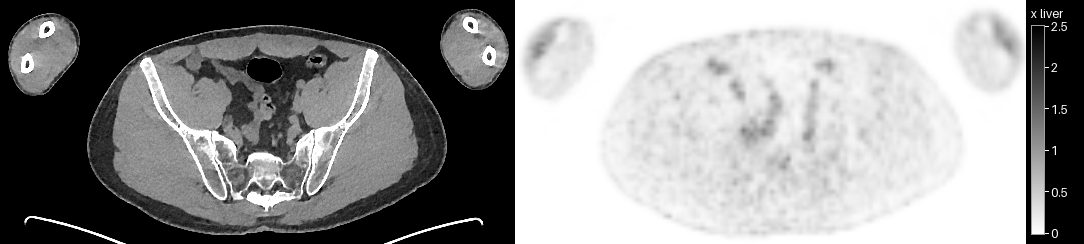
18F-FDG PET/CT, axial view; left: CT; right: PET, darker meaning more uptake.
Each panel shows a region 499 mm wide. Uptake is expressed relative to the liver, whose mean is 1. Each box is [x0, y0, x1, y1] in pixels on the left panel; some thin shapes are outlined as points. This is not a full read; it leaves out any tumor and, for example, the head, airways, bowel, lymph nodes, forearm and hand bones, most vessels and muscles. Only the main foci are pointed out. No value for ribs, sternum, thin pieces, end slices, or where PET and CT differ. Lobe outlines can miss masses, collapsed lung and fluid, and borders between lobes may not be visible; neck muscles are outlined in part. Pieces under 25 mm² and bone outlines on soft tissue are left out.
Pelvic level.
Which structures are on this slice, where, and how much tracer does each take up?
Outlined structures:
Left iliac artery: [297, 80, 304, 87]
Right iliac artery: [217, 80, 224, 87]
Left iliac vein: [293, 96, 301, 112]
Right iliac vein: [225, 88, 229, 101]
Left paraspinal muscles: [279, 204, 296, 215]
Right paraspinal muscles: [233, 200, 259, 216]; about 0.3 x liver
Left gluteus maximus: outline 405,143 412,147 412,161 395,178 329,212 311,213 311,202 337,177 364,167; about 0.2 x liver
Right gluteus maximus: outline 116,153 129,154 157,170 189,180 221,204 227,218 199,215 133,186 117,169; about 0.2 x liver
Left gluteus medius: outline 388,74 395,77 401,90 406,132 334,172 342,147 379,106; about 0.3 x liver
Right gluteus medius: [116, 83, 193, 173]; about 0.3 x liver
Left gluteus minimus: outline 377,62 384,68 378,104 372,115 353,129 354,122 367,107; about 0.3 x liver
Right gluteus minimus: outline 139,74 144,79 153,107 173,133 160,129 140,109 136,95 136,77; about 0.2 x liver
Left iliopsoas muscle: [299, 54, 363, 124]; about 0.2 x liver
Right iliopsoas muscle: [163, 68, 227, 127]; about 0.2 x liver
Left iliac bone: outline 367,49 376,50 377,58 365,109 346,130 322,186 309,195 306,187 312,169 314,132 334,124 346,114 357,92; about 0.3 x liver
Right iliac bone: outline 146,56 153,62 173,111 191,129 210,132 214,158 225,187 222,200 214,197 206,187 182,136 158,114 145,73 140,68 140,61; about 0.3 x liver
Sacrum: [212, 133, 313, 210]; about 0.4 x liver